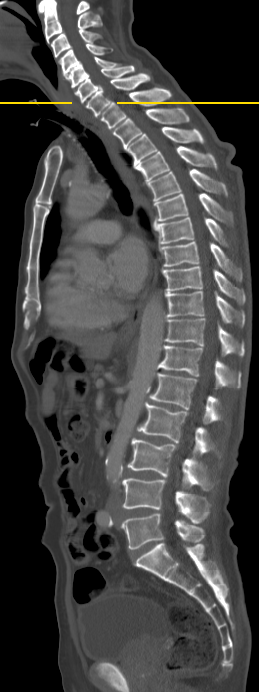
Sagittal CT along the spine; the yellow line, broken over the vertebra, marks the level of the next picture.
Level: C7.
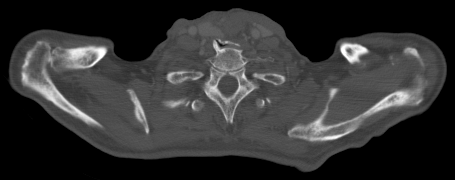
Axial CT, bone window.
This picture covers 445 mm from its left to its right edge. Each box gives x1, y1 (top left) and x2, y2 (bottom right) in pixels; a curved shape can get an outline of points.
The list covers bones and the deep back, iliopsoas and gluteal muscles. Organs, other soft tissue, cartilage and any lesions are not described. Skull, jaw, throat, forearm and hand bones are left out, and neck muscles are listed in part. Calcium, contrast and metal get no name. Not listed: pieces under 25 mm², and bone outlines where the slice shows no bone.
On this slice:
C7 vertebra: x1=208 y1=41 x2=247 y2=71
Part of T1: x1=204 y1=68 x2=258 y2=123
Part of T2: x1=192 y1=99 x2=203 y2=111 and x1=256 y1=99 x2=263 y2=107
Left 1st rib: x1=260 y1=73 x2=284 y2=84
Right 1st rib: x1=167 y1=71 x2=202 y2=83
Right 2nd rib: x1=164 y1=99 x2=188 y2=107
Left clavicle: x1=340 y1=42 x2=374 y2=67 and x1=388 y1=55 x2=394 y2=64
Right clavicle: x1=51 y1=45 x2=106 y2=71
Left scapula: outline 408,47 417,51 425,68 426,84 417,103 379,112 355,129 332,139 308,141 289,134 296,122 313,119 309,113 305,117 302,114 303,102 311,91 314,94 323,87 336,92 343,90 334,110 328,107 326,115 329,121 340,121 362,113 388,94 407,86 409,76 402,65 395,65 395,59 and x1=357 y1=56 x2=375 y2=69
Right scapula: outline 38,42 45,42 52,50 50,65 46,69 54,86 100,127 86,123 25,85 22,79 24,60 and x1=128 y1=92 x2=147 y2=132
Left deep back muscles: x1=236 y1=102 x2=258 y2=129
Right deep back muscles: x1=195 y1=104 x2=223 y2=131